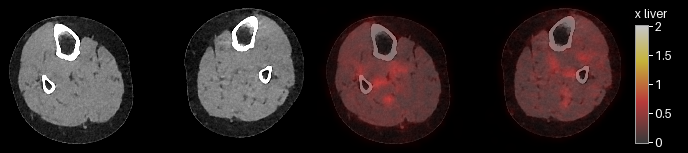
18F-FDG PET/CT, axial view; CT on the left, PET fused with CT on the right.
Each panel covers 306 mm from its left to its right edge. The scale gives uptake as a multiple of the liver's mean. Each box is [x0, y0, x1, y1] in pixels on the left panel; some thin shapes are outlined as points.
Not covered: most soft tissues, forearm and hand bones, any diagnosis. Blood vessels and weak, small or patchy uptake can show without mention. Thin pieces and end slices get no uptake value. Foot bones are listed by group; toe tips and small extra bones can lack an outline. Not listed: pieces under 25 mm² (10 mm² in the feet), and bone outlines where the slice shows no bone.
Lower legs.
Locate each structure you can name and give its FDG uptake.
Left fibula: [259, 66, 272, 83]. Right fibula: [43, 75, 54, 94]. Left tibia [231, 15, 258, 51]: mean uptake 0.1 times the liver's. Right tibia, [53, 23, 80, 60], mean uptake 0.1 times the liver's.